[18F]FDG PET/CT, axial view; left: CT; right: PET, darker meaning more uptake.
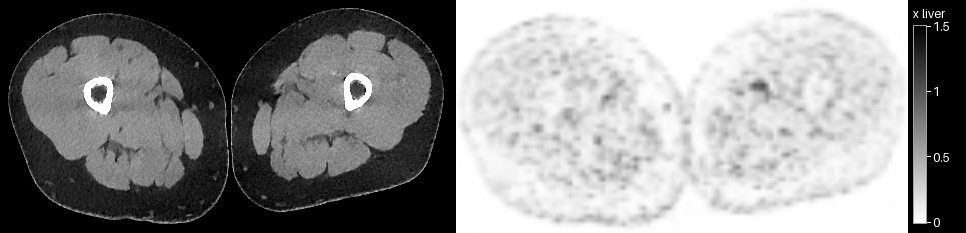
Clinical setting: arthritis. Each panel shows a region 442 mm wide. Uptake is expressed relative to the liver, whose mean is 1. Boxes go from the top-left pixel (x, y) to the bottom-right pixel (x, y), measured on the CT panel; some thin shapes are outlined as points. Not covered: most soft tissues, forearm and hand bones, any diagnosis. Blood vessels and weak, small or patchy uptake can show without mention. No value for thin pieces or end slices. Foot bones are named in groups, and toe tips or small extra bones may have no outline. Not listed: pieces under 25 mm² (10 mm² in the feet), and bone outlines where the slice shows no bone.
The slice passes through the thighs.
[{"structure": "left femur", "location": "(343, 71) to (373, 110)", "uptake": "about 0.1 x liver"}, {"structure": "right femur", "location": "(83, 76) to (113, 113)", "uptake": "about 0.1 x liver"}]